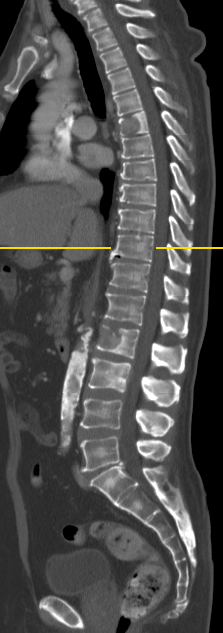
The yellow line on this side view shows where the following axial slice lies.
The line runs through the body of T11.
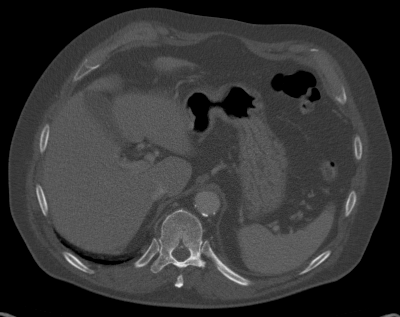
CT, axial slice, bone window.
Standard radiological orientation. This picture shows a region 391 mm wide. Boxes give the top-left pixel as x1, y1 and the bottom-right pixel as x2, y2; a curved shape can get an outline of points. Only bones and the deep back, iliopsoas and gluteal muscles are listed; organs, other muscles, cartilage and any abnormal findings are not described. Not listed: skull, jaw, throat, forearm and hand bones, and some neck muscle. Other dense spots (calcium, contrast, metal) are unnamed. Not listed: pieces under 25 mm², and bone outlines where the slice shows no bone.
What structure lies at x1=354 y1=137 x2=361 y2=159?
Left 8th rib.
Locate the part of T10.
At x1=176 y1=274 x2=182 y2=287.
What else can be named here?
Left deep back muscles: x1=185 y1=270 x2=244 y2=296
Left 10th rib: x1=300 y1=251 x2=329 y2=273
Right 8th rib: x1=40 y1=125 x2=48 y2=152
Right 10th rib: x1=65 y1=253 x2=93 y2=273
Right 11th rib: x1=136 y1=240 x2=158 y2=267
Right 9th rib: x1=37 y1=185 x2=47 y2=216
Left 11th rib: outline 206,241 213,255 237,276 247,280 247,284 233,281 217,269 214,261 202,251
T11 vertebra: x1=151 y1=209 x2=205 y2=272
Left 9th rib: x1=345 y1=191 x2=355 y2=216
Right 7th rib: x1=72 y1=59 x2=98 y2=81
Right deep back muscles: x1=114 y1=268 x2=175 y2=289